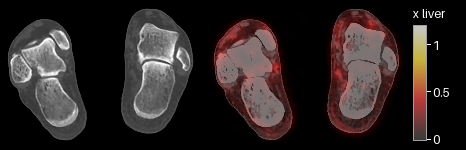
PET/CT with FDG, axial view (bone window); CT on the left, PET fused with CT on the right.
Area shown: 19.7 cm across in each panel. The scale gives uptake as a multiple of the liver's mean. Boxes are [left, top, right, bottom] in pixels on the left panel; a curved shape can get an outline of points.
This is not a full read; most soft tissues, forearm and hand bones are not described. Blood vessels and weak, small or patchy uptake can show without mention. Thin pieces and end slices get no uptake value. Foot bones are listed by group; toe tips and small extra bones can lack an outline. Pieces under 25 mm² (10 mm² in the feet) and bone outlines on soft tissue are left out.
The slice passes through the ankles or feet.
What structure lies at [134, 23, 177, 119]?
Left tarsal bones, mean uptake 0.1 times the liver's.
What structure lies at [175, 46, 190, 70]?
Left fibula, mean uptake 0.0 times the liver's.
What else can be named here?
Right fibula: [11, 54, 33, 84]; mean uptake 0.1 times the liver's
Right tibia: [46, 29, 68, 53]; mean uptake 0.1 times the liver's
Right tarsal bones: [20, 35, 77, 127]; mean uptake 0.1 times the liver's